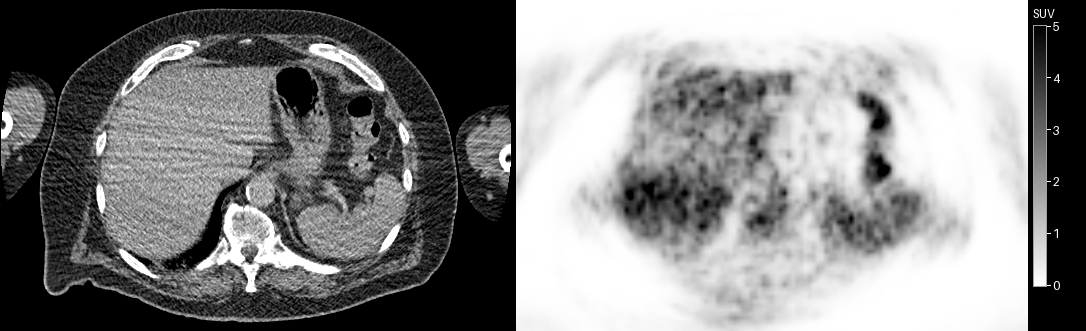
FDG PET/CT, axial slice; left: CT; right: PET, darker meaning more uptake.
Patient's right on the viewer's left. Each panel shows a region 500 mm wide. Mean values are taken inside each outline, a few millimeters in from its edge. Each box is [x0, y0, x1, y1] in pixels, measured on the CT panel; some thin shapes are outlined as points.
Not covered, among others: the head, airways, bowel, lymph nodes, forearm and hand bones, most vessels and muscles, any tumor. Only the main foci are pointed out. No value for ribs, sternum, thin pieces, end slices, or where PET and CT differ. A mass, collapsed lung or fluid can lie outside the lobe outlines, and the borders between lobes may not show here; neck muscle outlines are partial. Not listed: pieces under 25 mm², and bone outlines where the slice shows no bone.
Lower chest and upper abdomen.
Anatomy and uptake:
Liver: [103, 66, 279, 256]; SUVmean 2.4 away from the foci
Right lower lobe: outline 229,188 220,202 219,232 210,252 193,264 164,267 164,260 179,256 203,238 218,197 and [141, 259, 150, 264]
Spleen: [295, 174, 402, 258]; SUVmean 2.7, similar to the liver
Stomach: [272, 65, 333, 208]; SUVmean 0.7, well below the liver
Aorta: [246, 177, 274, 207]; SUVmean 2.7, similar to the liver
Inferior vena cava: [217, 165, 236, 178]
Portal and splenic vein: [328, 185, 348, 213] and [365, 189, 371, 199]
Left deep back muscles: [258, 268, 316, 292]; SUVmean 0.9
Right deep back muscles: [184, 266, 243, 295]; SUVmean 0.9
Left humerus: [499, 146, 511, 170]
Right humerus: [0, 113, 12, 136]
Vertebrae (parts of two levels): [223, 205, 287, 268] and outline 232,260 239,260 241,265 243,263 248,265 256,263 259,265 254,274 253,292 246,290 249,281 248,276 241,266 232,262; SUVmean 2.6
Right ribs: outline 146,62 150,70 125,95 121,95 127,80 and [97, 134, 105, 155] and [97, 186, 103, 211] and outline 223,238 227,244 226,251 214,263 197,268 215,251 and [121, 251, 157, 278]
Left ribs: [355, 63, 384, 90] and [400, 125, 408, 144] and [405, 169, 411, 190] and [378, 226, 397, 252] and outline 276,237 301,259 314,265 331,266 336,270 324,273 299,264 287,265 273,248
A focus of increased uptake lies in the lower chest or upper abdomen, left of the midline, at [354, 155, 373, 179]; peak above SUV 5, the top of the scale. There is a focus of increased uptake in the lower chest or upper abdomen, left of the midline (peak above SUV 5, the top of the scale), at [346, 96, 371, 129]. Focal uptake in the liver, at [109, 187, 121, 204]: peak above SUV 5, the top of the scale. A focus of increased uptake lies in the liver, at [119, 177, 173, 219]; peak above SUV 5, the top of the scale. Focal uptake in the liver, at [180, 199, 195, 212]: peak above SUV 5, the top of the scale. A focus of increased uptake lies in the liver, at [109, 205, 117, 214]; peak above SUV 5, the top of the scale.